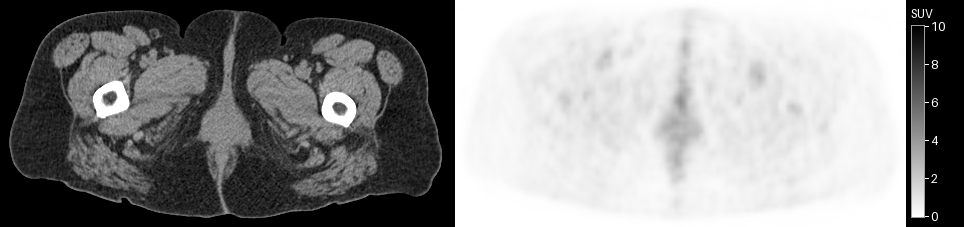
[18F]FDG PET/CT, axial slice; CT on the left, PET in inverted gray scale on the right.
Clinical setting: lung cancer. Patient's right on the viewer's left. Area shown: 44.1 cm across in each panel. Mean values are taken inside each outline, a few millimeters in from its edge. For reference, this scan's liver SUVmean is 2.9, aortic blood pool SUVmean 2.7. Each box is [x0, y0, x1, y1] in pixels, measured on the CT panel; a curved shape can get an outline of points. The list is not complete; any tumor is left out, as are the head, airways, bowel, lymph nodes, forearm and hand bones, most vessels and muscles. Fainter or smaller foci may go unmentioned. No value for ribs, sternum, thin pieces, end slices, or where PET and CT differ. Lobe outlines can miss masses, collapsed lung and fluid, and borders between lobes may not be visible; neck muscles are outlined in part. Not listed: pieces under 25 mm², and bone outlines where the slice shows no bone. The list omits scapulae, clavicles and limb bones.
Level of the upper thighs, below the pelvic bones.
| Structure | Location | Uptake |
|---|---|---|
| left gluteus maximus | [301, 146, 372, 193] | SUVmean 0.6 |
| right gluteus maximus | [72, 137, 146, 190] | SUVmean 0.6 |